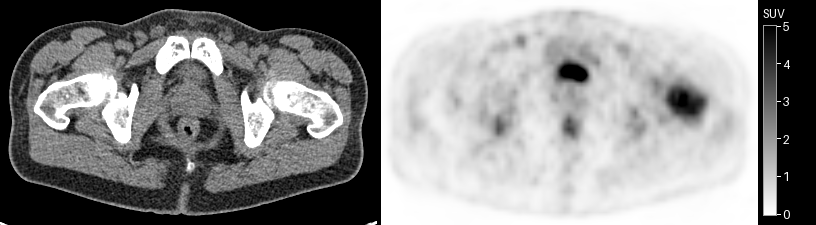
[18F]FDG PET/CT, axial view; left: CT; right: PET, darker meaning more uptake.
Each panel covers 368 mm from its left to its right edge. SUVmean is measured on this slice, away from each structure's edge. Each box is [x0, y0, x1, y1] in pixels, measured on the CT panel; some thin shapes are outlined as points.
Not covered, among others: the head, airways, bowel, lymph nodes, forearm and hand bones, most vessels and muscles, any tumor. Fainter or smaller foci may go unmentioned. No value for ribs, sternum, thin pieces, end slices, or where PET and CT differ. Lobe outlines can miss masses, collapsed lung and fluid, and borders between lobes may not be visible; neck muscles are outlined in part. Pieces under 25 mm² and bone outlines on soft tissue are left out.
The slice passes through the pelvis.
On this slice:
- Urinary bladder: [177, 62, 206, 82]; peak above SUV 5, the top of the scale
- Left femoral artery: [260, 45, 268, 53]
- Right femoral artery: [115, 40, 123, 48]
- Left femoral vein: [250, 48, 259, 56]
- Right femoral vein: [124, 43, 132, 50]
- Left gluteus maximus: [207, 139, 340, 192]; SUVmean 0.7
- Right gluteus maximus: [32, 128, 162, 187]; SUVmean 0.6
- Left iliopsoas: [269, 49, 308, 79]; SUVmean 0.9
- Right iliopsoas: [78, 43, 115, 65]; SUVmean 0.8
- Left ischium: [241, 91, 272, 147]; SUVmean 1.7
- Left pubic bone: [192, 37, 222, 75]; SUVmean 1.9
- Right acetabulum and ischium: [103, 85, 137, 142]; SUVmean 1.9
- Right pubic bone: [156, 36, 188, 73]; SUVmean 1.7
- Coccyx or lowest sacrum: [187, 163, 192, 170]
- Left femur: [262, 78, 342, 137]; SUVmean 1.1 outside the focus
- Right femur: [34, 70, 118, 128]; SUVmean 0.7
There is a focus of increased uptake in the left femur (peak above SUV 5, the top of the scale), at [288, 90, 319, 113].